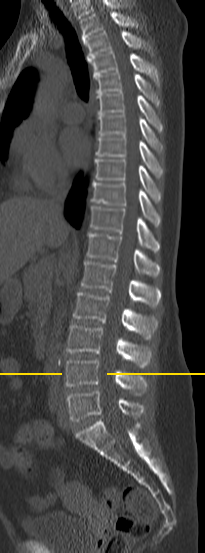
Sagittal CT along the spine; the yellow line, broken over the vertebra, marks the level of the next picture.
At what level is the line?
Level: L4.
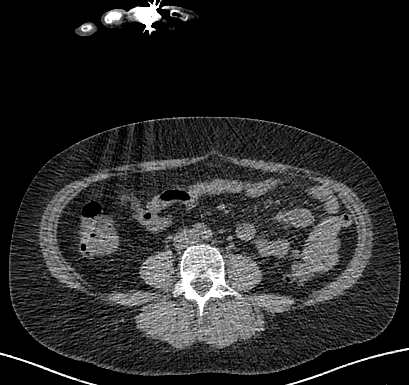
Axial CT, soft-tissue window.
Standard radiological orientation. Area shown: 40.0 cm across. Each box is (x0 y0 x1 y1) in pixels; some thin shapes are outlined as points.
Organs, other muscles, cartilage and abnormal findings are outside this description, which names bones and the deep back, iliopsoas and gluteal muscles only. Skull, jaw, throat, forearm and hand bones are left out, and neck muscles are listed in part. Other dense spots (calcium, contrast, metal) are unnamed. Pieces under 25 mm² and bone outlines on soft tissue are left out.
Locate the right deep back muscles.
At (138 299 197 344).
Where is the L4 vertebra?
At (173 245 238 315).
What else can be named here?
Right psoas: (143 250 175 287)
Left psoas: (227 255 258 289)
Left deep back muscles: (207 299 258 344)